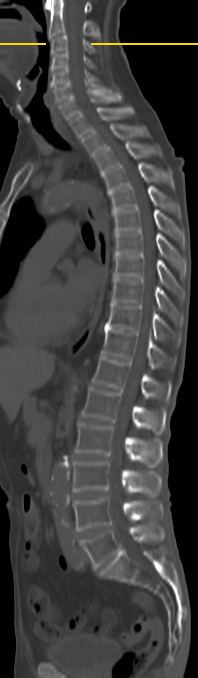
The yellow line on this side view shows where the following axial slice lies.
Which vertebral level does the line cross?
The line crosses the C3 vertebral body.
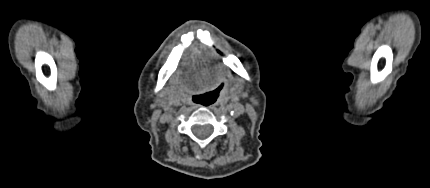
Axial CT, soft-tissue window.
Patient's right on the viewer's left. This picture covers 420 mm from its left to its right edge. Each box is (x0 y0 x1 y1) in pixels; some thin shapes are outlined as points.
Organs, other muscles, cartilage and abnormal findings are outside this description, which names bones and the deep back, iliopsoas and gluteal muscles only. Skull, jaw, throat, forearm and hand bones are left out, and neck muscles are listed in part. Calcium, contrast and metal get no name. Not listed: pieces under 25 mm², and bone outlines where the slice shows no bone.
On this slice:
- C3 vertebra: (178 108 227 146)
- Left humerus: (370 45 391 84)
- Right humerus: (35 52 57 91)